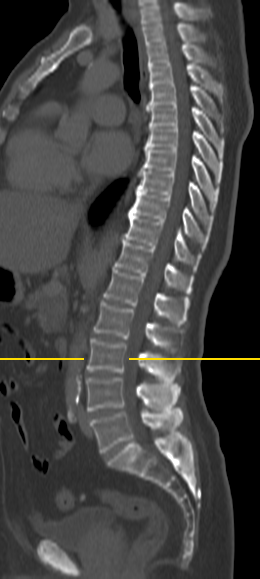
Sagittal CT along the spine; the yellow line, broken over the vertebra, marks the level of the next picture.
The line runs through the body of L3.
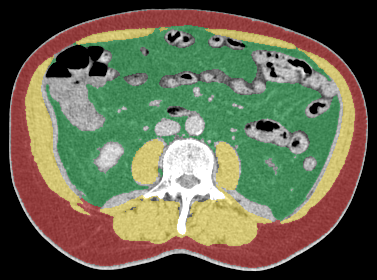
Axial CT, soft-tissue window, with three tissues tinted.
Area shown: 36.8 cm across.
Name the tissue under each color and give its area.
Red: subcutaneous fat, 179 cm²
Green: visceral fat, 241 cm²
Yellow: skeletal muscle, 132 cm²